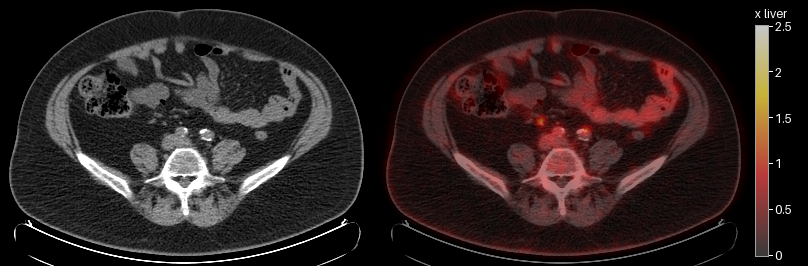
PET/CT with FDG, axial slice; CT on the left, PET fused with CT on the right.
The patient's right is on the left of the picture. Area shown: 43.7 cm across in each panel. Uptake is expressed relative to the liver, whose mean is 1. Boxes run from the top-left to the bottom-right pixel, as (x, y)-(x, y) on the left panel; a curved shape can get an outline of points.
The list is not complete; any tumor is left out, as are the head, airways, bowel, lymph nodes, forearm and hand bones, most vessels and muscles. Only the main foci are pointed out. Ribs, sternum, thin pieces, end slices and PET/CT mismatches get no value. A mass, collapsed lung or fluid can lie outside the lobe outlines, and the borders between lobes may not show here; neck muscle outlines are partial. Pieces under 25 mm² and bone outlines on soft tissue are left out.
Lower abdomen, at the iliac crests.
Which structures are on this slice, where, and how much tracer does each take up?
Structures:
Left common iliac artery: (199, 130)-(213, 140)
Right common iliac artery: (175, 127)-(186, 137)
Left common iliac vein: (176, 138)-(190, 144)
Right common iliac vein: (161, 135)-(175, 149)
Left deep back muscles: (191, 193)-(237, 225); mean uptake 0.2 times the liver's
Right deep back muscles: (134, 191)-(180, 223); mean uptake 0.2 times the liver's
Right gluteus medius: (92, 176)-(100, 182)
Left psoas: (212, 140)-(242, 169); mean uptake 0.2 times the liver's
Right psoas: (131, 145)-(158, 171); mean uptake 0.3 times the liver's
Left ilium: outline (286, 156) (288, 158) (281, 169) (251, 190) (243, 192) (245, 180); mean uptake 0.3 times the liver's
Right ilium: outline (78, 153) (123, 180) (129, 195) (123, 195) (93, 174) (80, 162); mean uptake 0.4 times the liver's
Vertebra: outline (177, 149) (195, 151) (207, 172) (223, 179) (221, 182) (193, 188) (187, 197) (186, 214) (181, 209) (182, 202) (175, 191) (165, 184) (146, 182) (161, 173) (169, 157); mean uptake 0.6 times the liver's